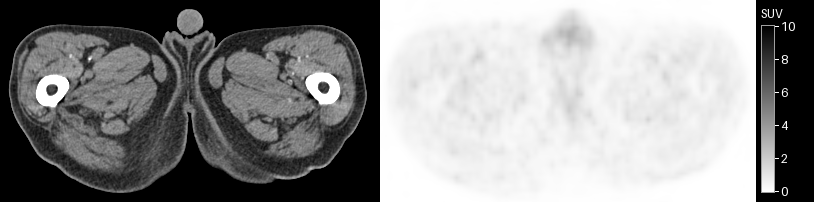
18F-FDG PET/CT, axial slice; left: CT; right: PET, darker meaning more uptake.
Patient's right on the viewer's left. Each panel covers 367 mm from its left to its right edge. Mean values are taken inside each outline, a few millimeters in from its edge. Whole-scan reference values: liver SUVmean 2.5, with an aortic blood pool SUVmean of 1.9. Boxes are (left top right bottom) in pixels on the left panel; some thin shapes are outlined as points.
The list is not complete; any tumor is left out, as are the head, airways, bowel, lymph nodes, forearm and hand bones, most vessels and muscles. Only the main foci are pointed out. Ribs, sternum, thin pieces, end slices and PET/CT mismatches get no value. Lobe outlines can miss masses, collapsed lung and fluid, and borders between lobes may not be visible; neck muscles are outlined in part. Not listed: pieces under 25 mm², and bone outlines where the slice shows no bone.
Upper thighs.
Left gluteus maximus (276 127 317 155): SUVmean 0.7. Right gluteus maximus, (57 122 120 163), SUVmean 0.7. Left femur, (306 72 339 104), SUVmean 0.5. Right femur (36 74 68 106): SUVmean 0.5.